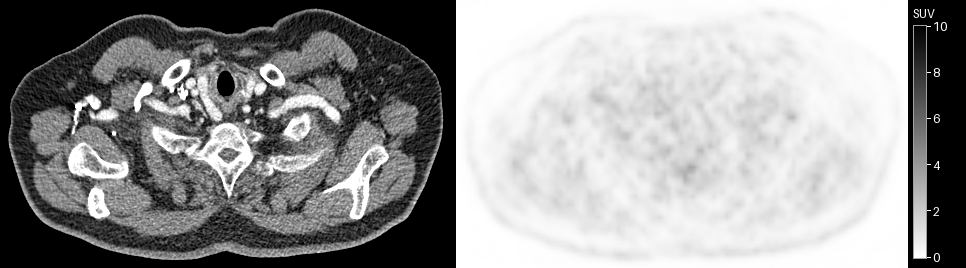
PET/CT with FDG, transverse slice; CT on the left, PET in inverted gray scale on the right.
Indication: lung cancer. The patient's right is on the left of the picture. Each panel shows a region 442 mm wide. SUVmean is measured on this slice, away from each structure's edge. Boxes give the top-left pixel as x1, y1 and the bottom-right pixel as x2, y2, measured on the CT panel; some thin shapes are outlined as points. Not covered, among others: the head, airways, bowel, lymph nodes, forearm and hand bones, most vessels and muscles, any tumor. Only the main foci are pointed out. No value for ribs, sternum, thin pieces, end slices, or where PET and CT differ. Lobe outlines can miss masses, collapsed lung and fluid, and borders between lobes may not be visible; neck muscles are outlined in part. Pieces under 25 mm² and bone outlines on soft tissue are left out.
Level of the thoracic inlet.
Left thyroid lobe: x1=244 y1=78 x2=254 y2=99. Right thyroid lobe: x1=197 y1=75 x2=213 y2=112. Left deep back muscles x1=237 y1=171 x2=267 y2=204: SUVmean about 1.4. Right deep back muscles x1=188 y1=166 x2=221 y2=201: SUVmean about 1.4. Left clavicle x1=260 y1=64 x2=284 y2=86: SUVmean about 1.1. The right clavicle is at x1=159 y1=59 x2=190 y2=88, SUVmean about 0.9. Left scapula outline 375,145 384,148 387,158 370,175 364,212 359,218 354,218 350,216 352,193 345,188 328,190 346,178 366,151: SUVmean about 1.5. Right scapula x1=68 y1=143 x2=128 y2=217: SUVmean about 1.0. The vertebrae (parts of three levels) are at x1=210 y1=123 x2=237 y2=136 and outline 234,134 245,140 254,155 234,180 229,196 217,170 203,159 189,158 187,153 202,150 210,139 and x1=257 y1=162 x2=272 y2=175, SUVmean about 2.2. Right rib: x1=154 y1=128 x2=200 y2=153. The left ribs are at x1=283 y1=115 x2=309 y2=139 and x1=272 y1=154 x2=316 y2=170.